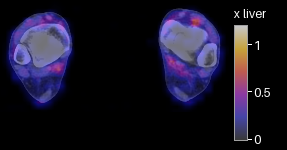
PET/CT with FDG, axial slice; PET fused with CT.
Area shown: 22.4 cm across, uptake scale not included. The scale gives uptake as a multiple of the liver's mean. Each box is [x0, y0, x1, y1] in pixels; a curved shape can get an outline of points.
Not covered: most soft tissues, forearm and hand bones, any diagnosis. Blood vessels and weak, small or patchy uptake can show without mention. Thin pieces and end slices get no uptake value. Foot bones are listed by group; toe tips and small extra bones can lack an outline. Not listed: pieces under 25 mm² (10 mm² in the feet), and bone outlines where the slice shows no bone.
Ankle or foot level.
| Structure | Location | Uptake |
|---|---|---|
| left fibula | [197, 43, 216, 66] | mean uptake 0.1 times the liver's |
| right fibula | [14, 43, 30, 64] | mean uptake 0.2 times the liver's |
| left tibia | outline 170,20 199,27 206,32 204,42 186,30 180,30 174,37 174,48 181,53 195,55 193,61 183,60 163,43 162,29 | mean uptake 0.2 times the liver's |
| right tibia | [20, 24, 68, 66] | mean uptake 0.1 times the liver's |
| left tarsal bones | [174, 31, 203, 54] | - |